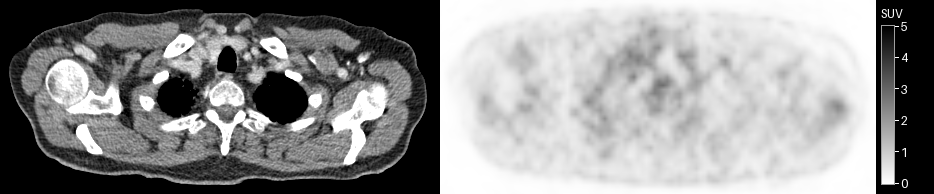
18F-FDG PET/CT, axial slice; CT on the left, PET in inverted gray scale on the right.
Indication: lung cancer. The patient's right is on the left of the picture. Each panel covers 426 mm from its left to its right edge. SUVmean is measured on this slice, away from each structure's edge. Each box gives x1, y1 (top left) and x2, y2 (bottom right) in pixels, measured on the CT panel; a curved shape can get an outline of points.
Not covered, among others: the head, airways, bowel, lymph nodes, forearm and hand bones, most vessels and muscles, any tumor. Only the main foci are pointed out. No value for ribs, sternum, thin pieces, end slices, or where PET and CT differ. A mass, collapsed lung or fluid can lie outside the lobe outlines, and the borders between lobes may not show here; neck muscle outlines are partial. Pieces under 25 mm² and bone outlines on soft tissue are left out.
Level of the thoracic inlet.
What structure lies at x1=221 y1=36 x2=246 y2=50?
Left thyroid lobe.
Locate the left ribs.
At x1=286 y1=70 x2=300 y2=80 and x1=309 y1=95 x2=320 y2=106 and x1=247 y1=110 x2=271 y2=126 and x1=291 y1=118 x2=313 y2=129.
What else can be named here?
Left clavicle: x1=260 y1=37 x2=287 y2=59; SUVmean 0.6
Right upper lobe: x1=158 y1=80 x2=196 y2=116
Left scapula: outline 359,94 382,112 361,124 365,142 355,159 345,163 351,136 346,131 336,132 331,118 348,110; SUVmean 0.9
Right clavicle: x1=163 y1=34 x2=194 y2=60; SUVmean 1.0
Left deep back muscles: x1=232 y1=127 x2=259 y2=153; SUVmean 1.0
Right ribs: x1=154 y1=71 x2=168 y2=83 and x1=141 y1=97 x2=154 y2=109 and x1=163 y1=114 x2=198 y2=129
Left upper lobe: x1=255 y1=75 x2=305 y2=122; SUVmean 0.7
Right deep back muscles: x1=191 y1=124 x2=219 y2=148; SUVmean 0.9
Left humerus: x1=360 y1=84 x2=387 y2=110
Right humerus: x1=46 y1=59 x2=89 y2=107; SUVmean 0.6
Vertebrae (parts of two levels): x1=209 y1=81 x2=243 y2=105 and x1=207 y1=110 x2=217 y2=117 and x1=235 y1=110 x2=245 y2=120 and outline 207,115 211,115 223,123 240,120 231,130 228,151 225,154 221,153 223,134 220,127 and x1=191 y1=120 x2=203 y2=133 and x1=243 y1=120 x2=260 y2=133; SUVmean 1.8
Right thyroid lobe: x1=206 y1=38 x2=220 y2=63
Right scapula: x1=64 y1=85 x2=120 y2=116 and x1=76 y1=123 x2=101 y2=153; SUVmean 1.0